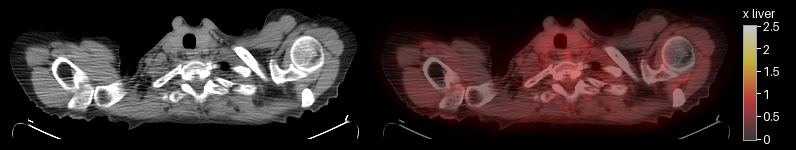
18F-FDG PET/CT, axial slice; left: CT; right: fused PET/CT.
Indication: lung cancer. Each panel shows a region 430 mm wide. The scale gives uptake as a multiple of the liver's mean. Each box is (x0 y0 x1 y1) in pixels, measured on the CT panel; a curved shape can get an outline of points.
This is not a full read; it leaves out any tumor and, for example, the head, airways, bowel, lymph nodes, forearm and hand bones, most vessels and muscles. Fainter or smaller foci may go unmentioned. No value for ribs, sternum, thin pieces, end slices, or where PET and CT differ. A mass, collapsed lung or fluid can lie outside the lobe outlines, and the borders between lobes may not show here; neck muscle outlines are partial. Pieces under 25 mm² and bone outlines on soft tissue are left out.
Level of the thoracic inlet.
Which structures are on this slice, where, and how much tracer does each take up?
Left lobe of the thyroid: (194 32 209 50). Right lobe of the thyroid at (173 31 185 50). Left paraspinal muscles (205 95 228 114): about 0.4 x liver. The right paraspinal muscles are at (174 96 194 113), about 0.4 x liver. Left clavicle at outline 237,47 249,53 266,79 260,77 244,61 236,51. Right clavicle: (94 85 121 104). Left humerus, (290 36 324 75), about 0.1 x liver. Right humerus (52 57 86 92): about 0.1 x liver. The left scapula is at (271 64 306 83) and (302 89 314 105), about 0.3 x liver. Right scapula: (70 83 93 106). Vertebrae (parts of two levels), (182 62 209 79) and (205 81 226 94) and (182 84 191 89) and (185 90 207 101) and (170 91 183 101), about 0.6 x liver. Right rib at (153 67 180 87). Left ribs: (233 67 249 75) and outline 214,73 231,83 252,86 254,90 246,94 238,92 231,86 227,88 213,77.